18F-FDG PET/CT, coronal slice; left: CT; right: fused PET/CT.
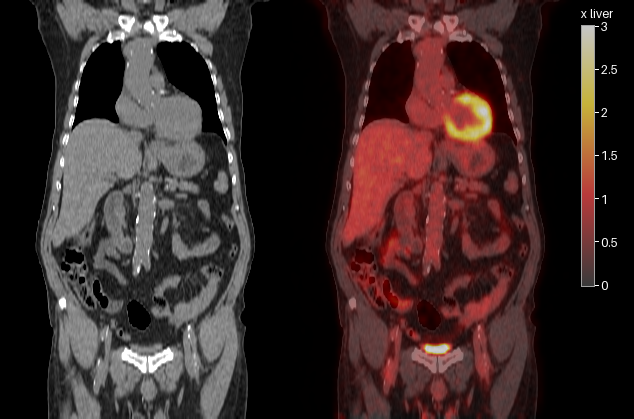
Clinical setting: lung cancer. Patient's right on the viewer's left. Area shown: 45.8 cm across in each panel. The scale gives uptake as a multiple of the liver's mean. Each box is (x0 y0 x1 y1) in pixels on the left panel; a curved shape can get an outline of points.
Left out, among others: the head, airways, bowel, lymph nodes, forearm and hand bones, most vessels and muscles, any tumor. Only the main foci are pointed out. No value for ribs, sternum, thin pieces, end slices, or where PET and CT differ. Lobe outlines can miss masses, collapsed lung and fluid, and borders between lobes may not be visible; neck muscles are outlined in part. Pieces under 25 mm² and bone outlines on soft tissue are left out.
The plane lies in the middle of the trunk.
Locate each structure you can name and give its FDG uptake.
| Structure | Location | Uptake |
|---|---|---|
| urinary bladder | (131 344 161 355) | peak above 3 times the liver's mean, the top of the scale |
| liver | (52 119 141 246) | here 1.0 times the whole liver's mean |
| left lower lobe | outline 210,122 220,122 225,143 220,133 216,133 215,130 204,130 203,125 209,125 | - |
| right middle lobe | (74 88 120 124) | mean uptake 0.3 times the liver's |
| left upper lobe | (158 44 218 124) | mean uptake 0.2 times the liver's |
| right upper lobe | (80 41 124 90) | mean uptake 0.2 times the liver's |
| pancreas | (168 178 198 193) and (122 206 124 215) | mean uptake 0.6 times the liver's |
| spleen | (214 172 227 193) | mean uptake 0.5 times the liver's |
| stomach | (154 141 204 177) | mean uptake 0.7 times the liver's |
| myocardium | outline 171,94 182,94 183,97 191,97 200,106 201,127 198,133 195,133 190,140 168,140 167,137 161,137 161,134 155,130 153,113 157,116 164,130 169,131 170,134 187,134 196,124 195,109 189,102 184,102 183,99 175,99 174,102 163,102 162,97 170,97 | mean uptake 2.3 times the liver's |
| right atrium | (114 91 151 127) | mean uptake 0.8 times the liver's |
| left ventricle | (153 100 196 133) | mean uptake 1.3 times the liver's |
| aorta | (125 44 154 105) and (134 184 154 255) | mean uptake 0.8 times the liver's |
| left external iliac or femoral artery | (188 325 200 368) | - |
| left common iliac artery | (142 256 149 268) | - |
| right common iliac artery | (133 256 141 274) | - |
| right external iliac or femoral artery | (100 328 107 340) | - |
| right femoral artery | (98 360 99 368) | - |
| left external iliac or femoral vein | (183 331 193 368) | - |
| right external iliac or femoral vein | (104 331 110 362) | - |
| inferior vena cava | (131 131 141 140) | - |
| portal and splenic vein | (107 175 117 180) and (169 188 174 190) | - |
| pulmonary artery | (149 72 163 90) | mean uptake 0.7 times the liver's |
| left iliopsoas | (200 310 229 359) | mean uptake 0.2 times the liver's |
| right iliopsoas | (67 310 98 368) | mean uptake 0.3 times the liver's |
| left pubic bone | (148 350 172 371) | mean uptake 0.4 times the liver's |
| right pubic bone | (122 350 146 371) | mean uptake 0.5 times the liver's |
| right ilium | (59 300 65 309) | - |
| left clavicle | (153 16 167 33) | mean uptake 0.5 times the liver's |
| right clavicle | (119 16 134 33) | mean uptake 0.6 times the liver's |
| sternum | (144 22 154 33) | - |
| right ribs | (92 47 96 49) and (80 63 84 71) and (76 81 79 90) and (74 97 77 105) and (70 116 73 127) and (63 134 67 143) and (61 156 63 165) and (56 181 60 190) | - |
| left ribs | (173 34 180 40) and (191 44 197 49) and (206 59 211 68) and (211 75 215 83) and (216 94 219 102) and (219 109 223 121) and (224 128 229 140) and (228 153 231 162) and (232 175 234 183) | - |